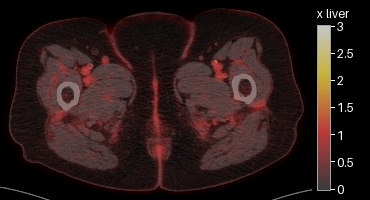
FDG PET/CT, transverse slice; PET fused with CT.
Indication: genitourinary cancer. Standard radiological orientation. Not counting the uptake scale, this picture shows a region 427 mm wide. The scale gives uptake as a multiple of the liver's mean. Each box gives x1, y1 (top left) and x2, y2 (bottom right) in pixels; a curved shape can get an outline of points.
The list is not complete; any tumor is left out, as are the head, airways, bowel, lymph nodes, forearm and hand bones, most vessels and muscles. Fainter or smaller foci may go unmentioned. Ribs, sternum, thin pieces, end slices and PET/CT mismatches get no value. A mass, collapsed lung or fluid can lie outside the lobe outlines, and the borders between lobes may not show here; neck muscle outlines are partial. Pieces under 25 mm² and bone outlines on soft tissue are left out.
Upper thighs.
Left gluteus maximus x1=205 y1=112 x2=265 y2=167: mean uptake 0.2 times the liver's. The right gluteus maximus is at x1=49 y1=122 x2=113 y2=167, mean uptake 0.2 times the liver's. Left femur x1=232 y1=73 x2=256 y2=103: mean uptake 0.2 times the liver's. The right femur is at x1=56 y1=81 x2=79 y2=110, mean uptake 0.2 times the liver's.